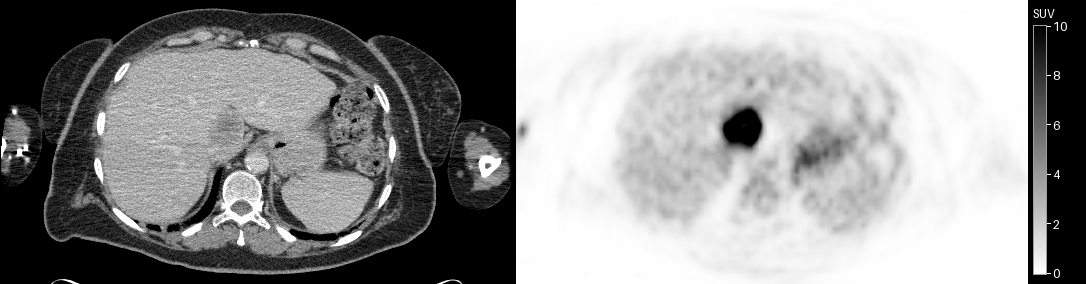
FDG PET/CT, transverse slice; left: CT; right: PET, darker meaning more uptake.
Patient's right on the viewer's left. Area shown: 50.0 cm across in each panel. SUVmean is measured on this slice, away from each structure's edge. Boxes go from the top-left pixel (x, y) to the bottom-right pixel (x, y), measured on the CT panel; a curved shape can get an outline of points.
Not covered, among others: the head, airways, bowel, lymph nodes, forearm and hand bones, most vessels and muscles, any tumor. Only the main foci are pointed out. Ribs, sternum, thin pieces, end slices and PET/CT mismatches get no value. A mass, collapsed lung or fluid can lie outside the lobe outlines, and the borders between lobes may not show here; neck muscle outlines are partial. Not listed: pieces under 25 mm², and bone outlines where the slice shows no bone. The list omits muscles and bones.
Level of the lung bases and upper abdomen.
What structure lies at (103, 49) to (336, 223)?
Liver, mean SUV 2.1 away from the focus.
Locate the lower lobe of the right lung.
Outline (218, 172) (220, 172) (219, 182) (217, 183) (213, 206) (205, 217) (197, 222) (188, 223) (201, 211) (211, 197) (215, 176) and (169, 226) to (177, 229).
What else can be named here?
Aorta: (244, 150) to (268, 172); mean SUV 2.5
Stomach with its contents: (261, 121) to (327, 172); mean SUV 4.6 outside the focus; within 1 cm of its outline or inside it: SUV up to 7.9 here
Lower lobe of the left lung: (292, 230) to (336, 240)
Spleen: (281, 170) to (373, 232); mean SUV 2.3
IVC: (208, 144) to (222, 159)
There is a focus of increased uptake in the liver (peak above the display maximum of SUV 10), at (204, 103) to (246, 153). Focal uptake at the level of the lower chest or upper abdomen, 23 cm right of the midline, at (3, 126) to (8, 135): SUV up to 6.0 here. There is a focus of increased uptake over the stomach with its contents (SUV up to 5.1 here), at (289, 167) to (305, 172).
There is also increased uptake at (277, 172) to (283, 183) (SUV up to 4.7 here).